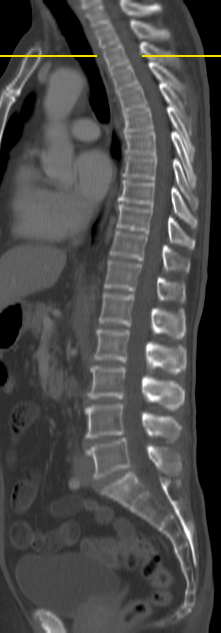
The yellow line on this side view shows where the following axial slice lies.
The line crosses the T3 vertebral body.
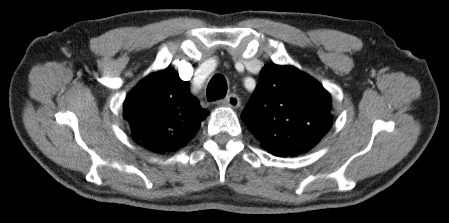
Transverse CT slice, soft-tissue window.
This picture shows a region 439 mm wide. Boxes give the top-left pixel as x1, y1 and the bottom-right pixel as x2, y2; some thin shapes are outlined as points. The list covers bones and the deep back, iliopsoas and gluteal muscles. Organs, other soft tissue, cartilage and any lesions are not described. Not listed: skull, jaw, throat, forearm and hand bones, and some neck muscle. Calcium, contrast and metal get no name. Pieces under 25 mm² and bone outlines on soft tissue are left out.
| Structure | Location |
|---|---|
| T3 vertebra | x1=208 y1=108 x2=240 y2=135 and outline 229,142 229,147 231,145 242,149 230,159 223,170 221,180 220,167 214,155 204,148 204,144 216,144 218,150 227,150 |
| part of T4 | x1=244 y1=153 x2=259 y2=166 and x1=191 y1=152 x2=203 y2=163 and x1=232 y1=142 x2=242 y2=146 |
| left 1st rib | x1=271 y1=41 x2=298 y2=66 |
| left 2nd rib | x1=323 y1=81 x2=342 y2=100 |
| left 3rd rib | x1=335 y1=112 x2=345 y2=131 |
| left 4th rib | outline 250,146 277,158 288,159 325,151 310,163 291,168 263,163 |
| right 1st rib | x1=147 y1=45 x2=172 y2=72 |
| right 2nd rib | x1=111 y1=93 x2=125 y2=114 |
| right 3rd rib | x1=114 y1=125 x2=131 y2=146 |
| right 4th rib | x1=165 y1=153 x2=188 y2=162 |
| sternum | x1=190 y1=28 x2=252 y2=46 |
| left clavicle | x1=244 y1=41 x2=258 y2=57 |
| right clavicle | x1=182 y1=40 x2=200 y2=58 |
| left scapula | outline 377,120 391,121 393,128 379,131 370,148 345,167 343,177 353,183 352,187 341,189 333,179 324,178 309,182 298,192 308,173 320,170 333,173 361,152 368,145 |
| right scapula | outline 66,111 75,115 81,139 103,161 135,168 150,186 147,187 135,173 105,165 98,170 100,183 88,180 93,164 91,155 77,143 72,128 56,120 58,112 |
| left deep back muscles | x1=229 y1=159 x2=260 y2=184 |
| right deep back muscles | x1=183 y1=156 x2=217 y2=181 |